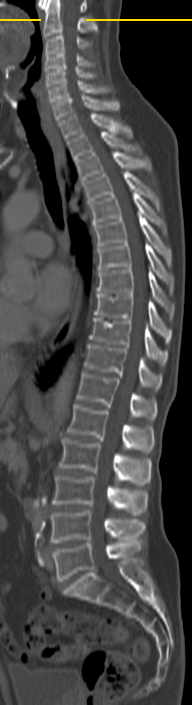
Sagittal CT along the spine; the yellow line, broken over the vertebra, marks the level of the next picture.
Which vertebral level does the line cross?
Level: C2.
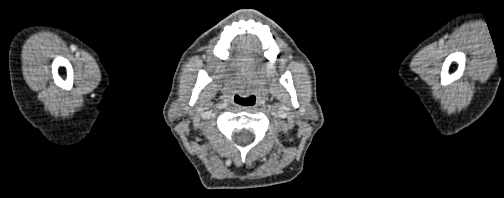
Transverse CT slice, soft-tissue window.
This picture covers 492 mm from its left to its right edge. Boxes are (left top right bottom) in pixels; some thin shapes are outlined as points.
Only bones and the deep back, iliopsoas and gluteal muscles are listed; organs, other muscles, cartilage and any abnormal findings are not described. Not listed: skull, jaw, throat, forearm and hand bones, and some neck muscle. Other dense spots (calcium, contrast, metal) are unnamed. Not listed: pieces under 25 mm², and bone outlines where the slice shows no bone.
The C2 vertebra is at outline 226,112 263,114 268,120 263,136 246,151 243,160 240,148 246,148 256,139 255,129 233,127 226,136 218,122. Left humerus: (441 51 465 85). The right humerus is at (52 56 72 89).